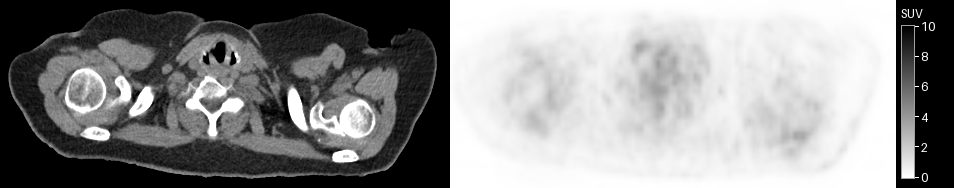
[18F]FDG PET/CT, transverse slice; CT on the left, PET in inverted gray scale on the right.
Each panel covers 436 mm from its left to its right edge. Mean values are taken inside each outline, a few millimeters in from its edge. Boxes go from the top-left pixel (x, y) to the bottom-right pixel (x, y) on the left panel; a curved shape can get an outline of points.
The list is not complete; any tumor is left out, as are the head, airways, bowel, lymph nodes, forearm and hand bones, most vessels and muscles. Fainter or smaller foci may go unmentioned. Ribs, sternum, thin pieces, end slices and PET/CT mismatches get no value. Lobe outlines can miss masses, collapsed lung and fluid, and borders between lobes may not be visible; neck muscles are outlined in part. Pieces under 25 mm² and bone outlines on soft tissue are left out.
Level of the lower cervical spine.
The left paraspinal muscles (part) are at (220, 113) to (244, 136), mean SUV 1.3. Right paraspinal muscles (part), (178, 110) to (205, 133), mean SUV 1.6. Left clavicle (289, 90) to (310, 131): mean SUV 1.1. The right clavicle is at (128, 88) to (151, 116), mean SUV 0.8. The left humerus is at (337, 99) to (375, 139), mean SUV 1.8. Right humerus, (65, 68) to (106, 114), mean SUV 1.5. Left scapula (309, 104) to (342, 135) and (333, 149) to (357, 161): mean SUV 1.8. Right scapula (106, 77) to (130, 109) and (82, 126) to (108, 139): mean SUV 1.6. The cervical vertebrae (parts of two levels) are at outline (205, 77) (216, 80) (223, 87) (230, 87) (219, 96) (200, 96) (197, 99) (200, 106) (211, 114) (223, 105) (236, 110) (223, 110) (217, 116) (214, 135) (208, 132) (209, 117) (197, 107) (186, 106) (186, 102) (194, 98) (195, 90) (189, 90) (187, 95) (181, 93) (188, 90) (189, 84) (199, 87) and (223, 99) to (242, 110), mean SUV 3.4.